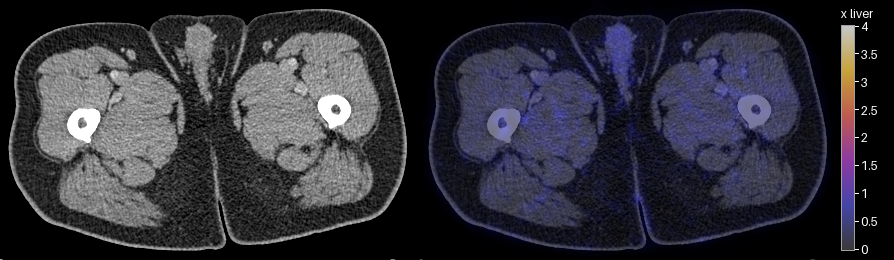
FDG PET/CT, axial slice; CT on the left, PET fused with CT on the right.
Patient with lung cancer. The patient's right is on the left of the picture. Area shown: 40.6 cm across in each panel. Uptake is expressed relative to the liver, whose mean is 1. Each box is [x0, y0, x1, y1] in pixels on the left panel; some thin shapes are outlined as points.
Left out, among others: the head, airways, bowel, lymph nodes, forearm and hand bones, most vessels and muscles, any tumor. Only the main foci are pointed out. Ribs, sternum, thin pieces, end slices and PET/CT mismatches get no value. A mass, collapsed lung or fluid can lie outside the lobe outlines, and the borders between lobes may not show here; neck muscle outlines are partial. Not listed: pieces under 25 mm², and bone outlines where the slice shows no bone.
Level of the upper thighs, below the pelvic bones.
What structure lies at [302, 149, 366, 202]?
Left gluteus maximus, mean uptake 0.2 times the liver's.
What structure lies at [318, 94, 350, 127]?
Left femur, mean uptake 0.3 times the liver's.
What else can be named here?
Right gluteus maximus: [65, 163, 149, 221]; mean uptake 0.2 times the liver's
Right femur: [67, 108, 99, 141]; mean uptake 0.4 times the liver's